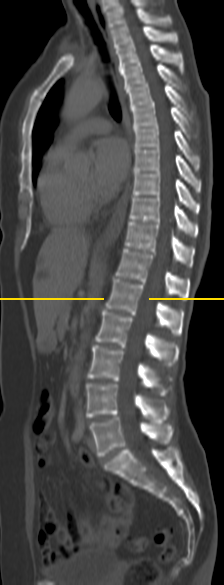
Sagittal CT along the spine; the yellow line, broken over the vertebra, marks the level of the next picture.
Level: L1.
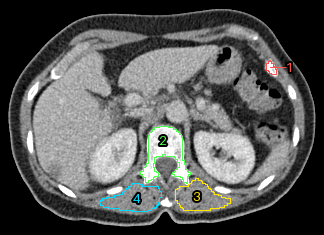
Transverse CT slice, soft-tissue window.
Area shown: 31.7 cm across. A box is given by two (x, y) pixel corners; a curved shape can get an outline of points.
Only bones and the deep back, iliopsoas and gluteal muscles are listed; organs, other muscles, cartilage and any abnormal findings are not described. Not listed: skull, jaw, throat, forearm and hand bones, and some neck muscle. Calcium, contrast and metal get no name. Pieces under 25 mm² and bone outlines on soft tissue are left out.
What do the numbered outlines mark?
1: left 8th rib
2: L1 vertebra
3: left deep back muscles
4: right deep back muscles
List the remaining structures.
Part of T12: (162, 200)-(168, 205)
Left 9th rib: (288, 86)-(295, 97)
Left 10th rib: (294, 127)-(298, 145)
Left 11th rib: (259, 175)-(273, 188)
Left 12th rib: (215, 188)-(230, 193)
Right 9th rib: (28, 83)-(37, 99)
Right 10th rib: (28, 131)-(31, 150)
Right 11th rib: (58, 184)-(74, 196)
Right 12th rib: (108, 188)-(121, 193)